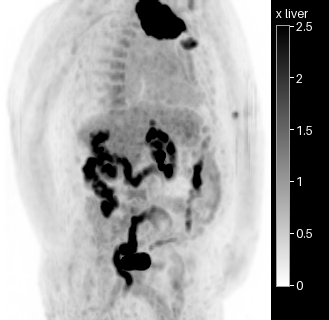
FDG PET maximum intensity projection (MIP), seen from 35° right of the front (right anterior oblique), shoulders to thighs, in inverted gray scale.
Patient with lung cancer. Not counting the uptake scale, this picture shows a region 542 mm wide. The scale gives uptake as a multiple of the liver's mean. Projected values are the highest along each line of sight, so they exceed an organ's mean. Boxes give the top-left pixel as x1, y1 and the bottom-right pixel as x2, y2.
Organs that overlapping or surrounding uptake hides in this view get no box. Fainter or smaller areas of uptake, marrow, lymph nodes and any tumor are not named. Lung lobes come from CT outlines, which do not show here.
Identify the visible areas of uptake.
| Structure | Location | Uptake |
|---|---|---|
| left kidney | x1=139 y1=124 x2=180 y2=183 | peak above 2.5 times the liver's mean, the top of the scale |
| right kidney | x1=83 y1=127 x2=123 y2=183 | peak above 2.5 times the liver's mean, the top of the scale |
| urinary bladder | x1=112 y1=239 x2=154 y2=285 | peak above 2.5 times the liver's mean, the top of the scale |
Increased uptake in the chest, left of the midline covers x1=133 y1=0 x2=188 y2=40 (peak above 2.5 times the liver's mean, the top of the scale). A focus of increased uptake lies in the left lung field, in or next to the left upper lobe, at x1=179 y1=37 x2=198 y2=50; peak above 2.5 times the liver's mean, the top of the scale.
Further areas of uptake project over the abdomen or pelvis at x1=82 y1=157 x2=118 y2=218, x1=107 y1=154 x2=151 y2=188, x1=127 y1=212 x2=147 y2=242, x1=191 y1=162 x2=202 y2=190, x1=112 y1=249 x2=119 y2=265 and x1=104 y1=153 x2=108 y2=160; brightest of these: peak above 2.5 times the liver's mean, the top of the scale.